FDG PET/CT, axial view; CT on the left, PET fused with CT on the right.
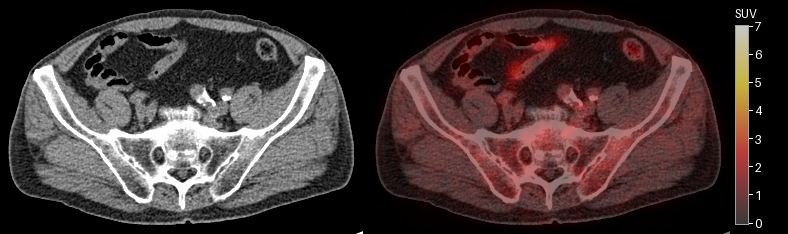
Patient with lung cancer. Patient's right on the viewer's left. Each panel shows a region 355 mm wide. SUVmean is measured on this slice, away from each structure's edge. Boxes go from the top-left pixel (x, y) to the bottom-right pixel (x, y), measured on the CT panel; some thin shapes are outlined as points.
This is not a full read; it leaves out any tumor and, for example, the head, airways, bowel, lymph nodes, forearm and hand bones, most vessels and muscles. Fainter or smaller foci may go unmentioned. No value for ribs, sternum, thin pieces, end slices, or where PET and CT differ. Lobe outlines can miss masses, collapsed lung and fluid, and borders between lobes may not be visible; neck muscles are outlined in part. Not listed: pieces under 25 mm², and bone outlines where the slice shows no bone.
Pelvis.
Anatomy and uptake:
Left iliac artery: (194, 87) to (204, 100) and (222, 89) to (230, 99)
Right iliac artery: (130, 92) to (146, 103)
Left iliac vein: (214, 101) to (227, 114)
Right iliac vein: (134, 103) to (146, 119)
Left deep back muscles: (188, 188) to (210, 208); SUVmean 0.7
Right deep back muscles: (154, 184) to (176, 208); SUVmean 0.8
Left gluteus maximus: (234, 164) to (321, 203); SUVmean 0.6
Right gluteus maximus: outline (37, 164) (47, 164) (109, 184) (126, 198) (129, 207) (116, 208) (78, 191) (46, 182) (37, 174); SUVmean 0.6
Left gluteus medius: outline (327, 91) (333, 95) (336, 104) (333, 140) (329, 148) (323, 153) (284, 160) (267, 170) (253, 173) (257, 161) (274, 144) (295, 134) (313, 119) (317, 104); SUVmean 0.9
Right gluteus medius: (25, 107) to (107, 176); SUVmean 0.8
Left gluteus minimus: (299, 98) to (315, 120)
Right gluteus minimus: outline (37, 91) (44, 98) (50, 113) (67, 127) (69, 133) (59, 130) (53, 121) (46, 116) (37, 100)
Left iliopsoas: (230, 66) to (303, 126); SUVmean 0.7
Right iliopsoas: (62, 84) to (129, 131); SUVmean 0.8
Left ilium: outline (305, 57) (318, 58) (324, 64) (306, 110) (292, 126) (267, 144) (236, 190) (226, 197) (214, 199) (211, 189) (216, 187) (220, 172) (227, 168) (234, 152) (242, 145) (245, 139) (243, 129) (261, 129) (282, 114) (300, 85); SUVmean 1.3
Right ilium: outline (48, 64) (52, 66) (53, 76) (65, 100) (86, 126) (100, 134) (115, 129) (113, 140) (116, 148) (144, 177) (142, 180) (150, 184) (152, 194) (147, 202) (137, 202) (123, 190) (97, 149) (73, 133) (53, 113) (34, 79) (34, 71); SUVmean 1.1
Sacrum: (114, 109) to (244, 202); SUVmean 1.3